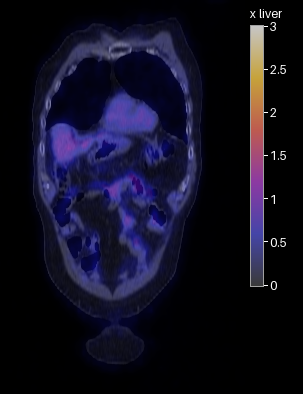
[18F]FDG PET/CT, coronal slice; fused image.
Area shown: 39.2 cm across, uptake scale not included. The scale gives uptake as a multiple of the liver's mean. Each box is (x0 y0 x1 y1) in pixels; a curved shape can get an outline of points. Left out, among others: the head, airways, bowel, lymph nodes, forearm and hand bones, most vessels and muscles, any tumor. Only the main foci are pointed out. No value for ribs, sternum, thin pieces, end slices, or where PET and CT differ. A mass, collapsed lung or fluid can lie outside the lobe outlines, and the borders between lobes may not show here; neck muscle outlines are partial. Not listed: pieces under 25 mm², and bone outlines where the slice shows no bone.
The plane lies in the front part of the trunk.
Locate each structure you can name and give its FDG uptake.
[{"structure": "liver", "location": "(51 122 111 162)"}, {"structure": "middle lobe of the right lung", "location": "(46 88 107 127)", "uptake": "about 0.1 x liver"}, {"structure": "upper lobe of the left lung", "location": "(116 53 185 137)", "uptake": "about 0.1 x liver"}, {"structure": "upper lobe of the right lung", "location": "(60 59 109 90)", "uptake": "about 0.1 x liver"}, {"structure": "stomach with its contents", "location": "(87 138 130 162)", "uptake": "about 0.5 x liver"}, {"structure": "heart muscle", "location": "(131 103 159 130)"}, {"structure": "left ventricle", "location": "(136 109 154 127)", "uptake": "about 0.7 x liver"}, {"structure": "right ventricle", "location": "(102 94 137 133)", "uptake": "about 0.7 x liver"}, {"structure": "sternum", "location": "(109 41 130 58)"}, {"structure": "right ribs", "location": "(56 81 59 90) and (46 100 50 108) and (41 119 44 127) and (40 144 43 152)"}, {"structure": "left ribs", "location": "(172 69 175 77) and (181 84 185 93) and (186 103 190 115) and (186 125 190 133) and (189 147 193 158)"}]